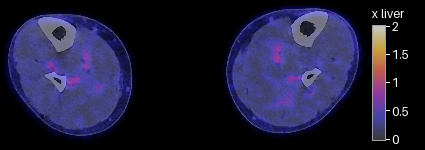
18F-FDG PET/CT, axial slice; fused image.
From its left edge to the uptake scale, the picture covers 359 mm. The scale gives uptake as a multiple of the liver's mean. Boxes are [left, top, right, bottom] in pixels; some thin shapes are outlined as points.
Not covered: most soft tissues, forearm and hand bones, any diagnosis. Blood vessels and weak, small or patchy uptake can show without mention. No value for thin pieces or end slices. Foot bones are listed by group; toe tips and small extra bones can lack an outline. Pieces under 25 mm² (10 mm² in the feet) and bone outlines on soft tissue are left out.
Lower legs.
Anatomy and uptake:
Left fibula: [301, 67, 320, 86]
Right fibula: [46, 72, 66, 91]
Left tibia: [292, 11, 328, 46]; about 0.1 x liver
Right tibia: [38, 17, 76, 51]; about 0.1 x liver